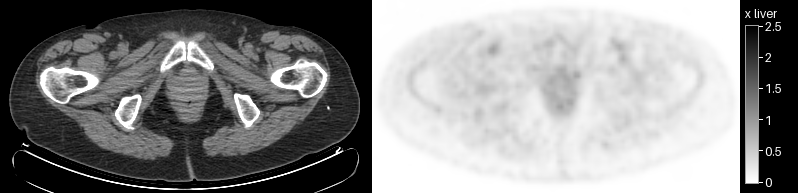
[18F]FDG PET/CT, axial slice; CT on the left, PET in inverted gray scale on the right.
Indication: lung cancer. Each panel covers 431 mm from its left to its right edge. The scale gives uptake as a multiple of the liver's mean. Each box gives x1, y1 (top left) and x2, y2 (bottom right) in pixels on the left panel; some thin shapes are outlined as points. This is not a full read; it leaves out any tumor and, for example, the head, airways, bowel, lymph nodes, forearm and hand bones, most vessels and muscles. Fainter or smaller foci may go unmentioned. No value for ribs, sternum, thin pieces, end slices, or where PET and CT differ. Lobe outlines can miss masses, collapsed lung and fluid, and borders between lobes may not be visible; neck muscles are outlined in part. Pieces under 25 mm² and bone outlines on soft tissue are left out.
The slice passes through the pelvis.
On this slice:
Left gluteus maximus: x1=206 y1=104 x2=310 y2=155; about 0.3 x liver
Right gluteus maximus: x1=65 y1=109 x2=170 y2=158; about 0.3 x liver
Left iliopsoas muscle: x1=268 y1=52 x2=287 y2=64
Right iliopsoas muscle: x1=80 y1=52 x2=103 y2=68; about 0.4 x liver
Left ischium: x1=234 y1=94 x2=259 y2=127; about 0.3 x liver
Left pubis: x1=187 y1=41 x2=213 y2=70; about 0.5 x liver
Right ischium: x1=115 y1=95 x2=140 y2=129; about 0.5 x liver
Right pubis: x1=160 y1=41 x2=185 y2=72; about 0.5 x liver
Left femur: x1=271 y1=60 x2=326 y2=97; about 0.2 x liver
Right femur: x1=40 y1=67 x2=97 y2=103; about 0.3 x liver